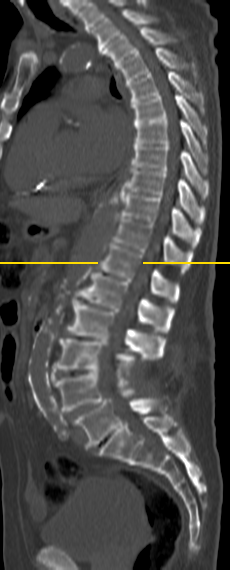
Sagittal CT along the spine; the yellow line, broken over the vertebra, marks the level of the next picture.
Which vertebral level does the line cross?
The line runs through the body of T12.
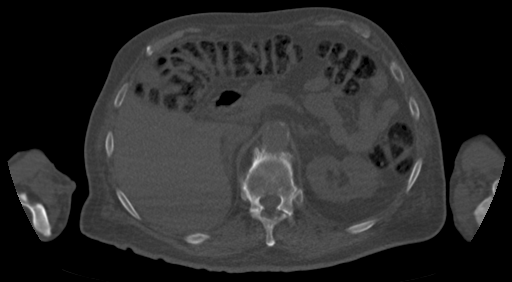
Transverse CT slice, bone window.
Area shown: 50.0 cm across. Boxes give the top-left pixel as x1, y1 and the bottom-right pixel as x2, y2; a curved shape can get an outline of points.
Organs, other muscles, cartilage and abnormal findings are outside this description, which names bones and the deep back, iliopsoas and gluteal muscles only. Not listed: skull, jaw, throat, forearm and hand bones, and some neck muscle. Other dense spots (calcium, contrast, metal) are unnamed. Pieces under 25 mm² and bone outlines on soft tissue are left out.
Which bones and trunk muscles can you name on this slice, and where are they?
Part of T11: x1=252 y1=213 x2=276 y2=244. T12 at x1=246 y1=155 x2=296 y2=224. Left humerus at x1=474 y1=203 x2=488 y2=223. Right humerus at x1=18 y1=193 x2=50 y2=235. The left paraspinal muscles are at x1=277 y1=221 x2=337 y2=252. Right paraspinal muscles: x1=212 y1=222 x2=262 y2=251. The right ribs are at x1=115 y1=84 x2=126 y2=106 and x1=106 y1=131 x2=113 y2=155 and x1=117 y1=188 x2=139 y2=218 and x1=184 y1=233 x2=208 y2=243. Left ribs: x1=391 y1=63 x2=402 y2=80 and x1=409 y1=96 x2=419 y2=117 and x1=408 y1=158 x2=420 y2=189 and x1=294 y1=190 x2=302 y2=203 and x1=349 y1=219 x2=377 y2=232.